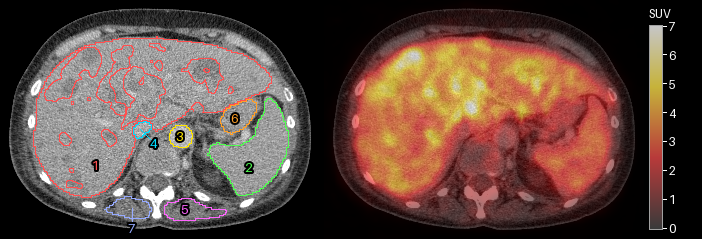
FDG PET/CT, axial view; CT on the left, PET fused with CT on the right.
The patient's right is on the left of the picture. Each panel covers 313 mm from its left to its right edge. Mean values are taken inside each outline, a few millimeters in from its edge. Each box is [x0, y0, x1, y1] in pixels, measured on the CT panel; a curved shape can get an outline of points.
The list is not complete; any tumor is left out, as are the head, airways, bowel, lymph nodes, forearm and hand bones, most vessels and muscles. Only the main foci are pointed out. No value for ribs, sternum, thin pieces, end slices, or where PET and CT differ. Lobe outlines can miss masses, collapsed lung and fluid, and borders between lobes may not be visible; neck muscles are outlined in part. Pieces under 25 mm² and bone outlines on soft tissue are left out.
Abdomen.
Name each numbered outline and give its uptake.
1: liver, SUVmean about 3.2
2: spleen, SUVmean about 2.9
3: aorta, SUVmean about 1.5
4: inferior vena cava
5: left deep back muscles, SUVmean about 0.7
6: stomach, SUVmean about 2.1
7: right deep back muscles, SUVmean about 0.6
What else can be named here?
Left adrenal gland: [201, 139, 206, 155]
Vertebrae (parts of two levels): [141, 186, 146, 195] and [167, 186, 173, 199] and [144, 190, 170, 217]
Right ribs: [32, 81, 40, 94] and [29, 116, 34, 126] and [39, 172, 49, 183] and [113, 189, 122, 195] and [83, 202, 94, 208]
Left ribs: [284, 88, 292, 100] and [287, 116, 294, 126] and [283, 159, 289, 172] and [195, 192, 208, 200] and [240, 199, 252, 206]
There is increased uptake at [127, 77, 162, 120], [64, 49, 99, 77], [126, 70, 138, 94], [51, 79, 70, 95], [191, 61, 211, 80] and [99, 81, 112, 98] (highest among them: peak over SUV 7, where the scale ends).